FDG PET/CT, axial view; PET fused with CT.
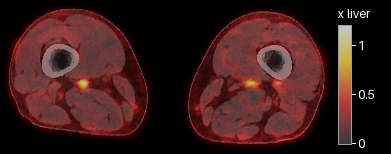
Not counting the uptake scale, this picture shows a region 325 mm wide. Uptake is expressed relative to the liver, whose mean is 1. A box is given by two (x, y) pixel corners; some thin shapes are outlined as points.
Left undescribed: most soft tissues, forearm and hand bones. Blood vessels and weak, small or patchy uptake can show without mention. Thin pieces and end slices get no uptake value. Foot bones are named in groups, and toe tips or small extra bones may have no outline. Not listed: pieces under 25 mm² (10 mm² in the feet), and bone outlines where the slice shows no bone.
Thighs.
Left femur, (257, 44)-(291, 80), about 0.1 x liver. The right femur is at (42, 42)-(78, 77), about 0.1 x liver.